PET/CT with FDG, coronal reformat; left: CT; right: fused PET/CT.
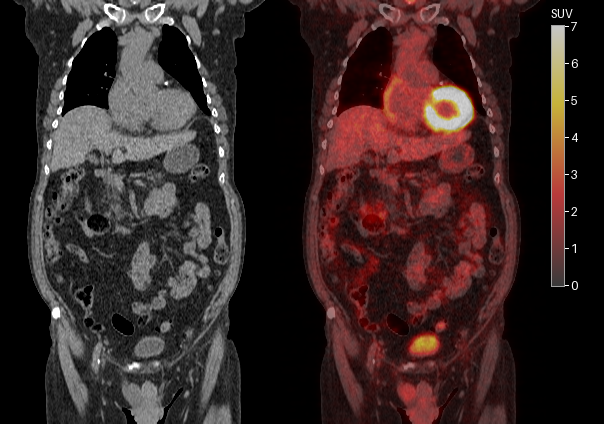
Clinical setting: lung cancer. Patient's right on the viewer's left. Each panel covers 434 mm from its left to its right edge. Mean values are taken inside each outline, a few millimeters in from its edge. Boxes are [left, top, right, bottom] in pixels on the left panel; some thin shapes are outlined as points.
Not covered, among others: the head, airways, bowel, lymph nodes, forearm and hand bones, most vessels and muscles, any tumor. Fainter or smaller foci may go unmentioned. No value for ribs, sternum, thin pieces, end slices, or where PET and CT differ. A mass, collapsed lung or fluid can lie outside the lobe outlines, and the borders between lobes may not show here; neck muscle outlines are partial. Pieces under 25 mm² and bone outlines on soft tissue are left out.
The plane lies in the middle of the trunk.
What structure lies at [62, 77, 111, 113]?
Middle lobe of the right lung, mean SUV 0.5.
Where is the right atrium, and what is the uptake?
At [108, 79, 145, 128]; mean SUV 2.2.
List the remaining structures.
Gallbladder: [86, 156, 97, 162]
Upper lobe of the right lung: [67, 28, 115, 82]; mean SUV 0.4
Left ventricle: [147, 92, 189, 125]; mean SUV 4.9
Right pubic bone near the pubic tubercle: [132, 364, 137, 367]
Pancreas: [100, 173, 121, 219] and [142, 171, 162, 187] and [119, 176, 124, 179]; mean SUV 1.0
Lower lobe of the right lung: [93, 103, 104, 108]
Bladder: [134, 336, 163, 357]; SUV up to 5.0 here
Right iliopsoas muscle: [71, 341, 78, 350]
Upper lobe of the left lung: [159, 26, 208, 113]; mean SUV 0.4
Right ribs: [82, 38, 85, 44] and [68, 58, 72, 67] and [63, 75, 66, 83] and [59, 92, 62, 98] and [57, 107, 61, 113] and [52, 120, 56, 128] and [47, 141, 50, 149] and [45, 165, 48, 173]
Right iliac bone: [52, 308, 59, 318]
Pulmonary artery: [142, 60, 162, 82]; mean SUV 1.6
Heart muscle: outline 164,86 183,88 194,99 196,112 185,127 176,128 175,130 159,130 152,127 146,105 151,107 156,119 167,126 181,124 190,113 190,103 181,93 168,93 167,95 159,93 159,88; above the display maximum of SUV 7
Portal or splenic vein: [114, 176, 124, 188] and [133, 180, 142, 185] and [105, 150, 109, 153]
Right external iliac or femoral artery: [93, 343, 99, 367]
Liver: [51, 105, 194, 172]; mean SUV 2.0
Left clavicle: [145, 4, 163, 22]; mean SUV 1.0
Right clavicle: [104, 4, 124, 22]; mean SUV 0.9
Aorta: [119, 32, 153, 98]; mean SUV 1.8
Stomach with its contents: [162, 143, 198, 173]; mean SUV 1.4
Left ribs: [165, 17, 172, 23] and [186, 38, 189, 44] and [195, 56, 199, 68] and [202, 79, 205, 87] and [206, 96, 210, 102] and [212, 109, 216, 117] and [214, 124, 219, 132] and [219, 146, 222, 157] and [220, 173, 224, 183]